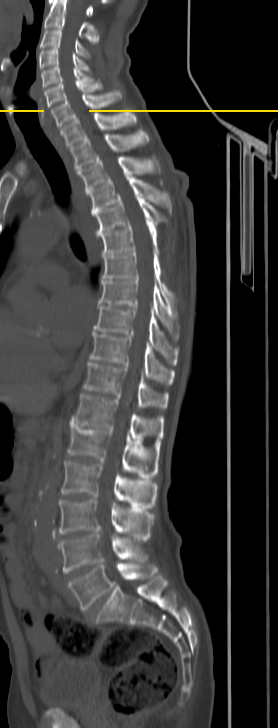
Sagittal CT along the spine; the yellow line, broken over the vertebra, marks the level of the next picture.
Level: C7.
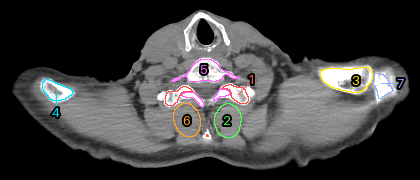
CT, axial slice, soft-tissue window.
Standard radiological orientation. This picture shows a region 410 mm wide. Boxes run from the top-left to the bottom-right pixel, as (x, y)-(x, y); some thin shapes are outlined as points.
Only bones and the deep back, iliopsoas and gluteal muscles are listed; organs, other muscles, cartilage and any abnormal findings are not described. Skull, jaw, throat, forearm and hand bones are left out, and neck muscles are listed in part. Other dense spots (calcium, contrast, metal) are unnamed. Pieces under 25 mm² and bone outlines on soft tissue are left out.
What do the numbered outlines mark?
1: T1 vertebra
2: left deep back muscles
3: left clavicle
4: right clavicle
5: C7 vertebra
6: right deep back muscles
7: left scapula
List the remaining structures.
Left 1st rib: (245, 87)-(254, 96)
Right 1st rib: (158, 91)-(168, 99)